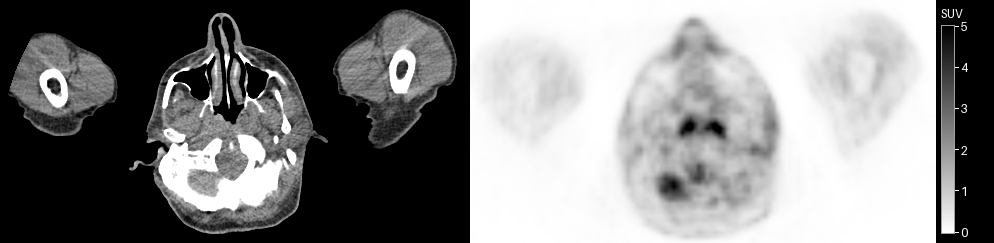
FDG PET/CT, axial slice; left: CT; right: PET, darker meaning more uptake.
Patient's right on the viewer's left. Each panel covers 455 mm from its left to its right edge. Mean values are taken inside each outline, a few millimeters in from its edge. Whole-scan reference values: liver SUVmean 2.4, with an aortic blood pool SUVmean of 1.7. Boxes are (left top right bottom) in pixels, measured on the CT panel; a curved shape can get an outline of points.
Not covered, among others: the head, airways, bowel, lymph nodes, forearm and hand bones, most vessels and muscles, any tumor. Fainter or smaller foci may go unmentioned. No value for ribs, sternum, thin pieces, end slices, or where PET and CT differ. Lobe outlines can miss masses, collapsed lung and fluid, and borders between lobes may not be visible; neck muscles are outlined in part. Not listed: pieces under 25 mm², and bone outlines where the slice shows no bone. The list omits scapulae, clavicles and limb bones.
Level of the upper cervical spine.
| Structure | Location |
|---|---|
| cervical vertebra | (238 136 263 161) |
There is a focus of increased uptake at the level of the upper neck, right of the midline, in front of the spine (peak over SUV 5, where the scale ends), at (209 117 227 136). There is a focus of increased uptake at the level of the upper neck, left of the midline, next to the spine (peak over SUV 5, where the scale ends), at (232 120 254 137). A focus of increased uptake lies at the level of the upper neck, right of the midline, behind the spine, at (191 176 212 196); peak over SUV 5, where the scale ends. There is a focus of increased uptake at the level of the upper neck, near the midline, behind the spine (peak SUV 3.8 in this picture), at (222 165 233 181).